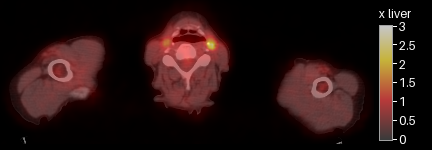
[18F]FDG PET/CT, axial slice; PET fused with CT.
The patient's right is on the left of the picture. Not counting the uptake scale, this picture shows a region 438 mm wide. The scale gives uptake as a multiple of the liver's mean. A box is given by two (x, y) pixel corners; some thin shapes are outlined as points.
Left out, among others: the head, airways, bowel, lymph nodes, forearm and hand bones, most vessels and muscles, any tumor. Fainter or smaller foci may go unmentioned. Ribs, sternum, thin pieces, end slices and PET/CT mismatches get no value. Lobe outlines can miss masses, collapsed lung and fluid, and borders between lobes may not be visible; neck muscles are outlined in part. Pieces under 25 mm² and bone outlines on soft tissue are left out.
Middle of the neck.
Outlined structures:
Left humerus: (312, 77)-(332, 97); mean uptake 0.6 times the liver's
Right humerus: (48, 59)-(71, 81); mean uptake 0.6 times the liver's
Cervical vertebra: (177, 44)-(195, 58) and outline (167, 55) (181, 70) (190, 72) (189, 90) (186, 90) (185, 80) (177, 67) (172, 63) (166, 64) (162, 61) (162, 58)
Focal uptake in the middle of the neck, left of the midline, in front of the spine, at (206, 38)-(215, 49): peak uptake 2.5 times the liver's mean.